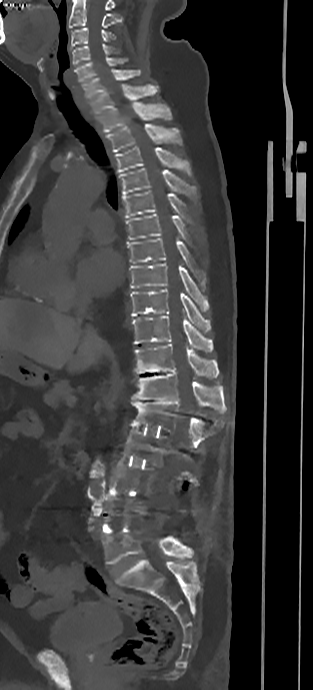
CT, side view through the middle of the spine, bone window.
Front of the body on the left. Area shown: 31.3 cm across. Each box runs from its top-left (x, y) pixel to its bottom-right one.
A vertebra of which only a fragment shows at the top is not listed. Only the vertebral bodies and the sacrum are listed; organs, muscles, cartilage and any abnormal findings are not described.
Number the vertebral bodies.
Vertebral levels from the top down:
- C2: (68, 0) to (86, 25) (only partly shown)
- C3: (71, 28) to (89, 41)
- C4: (73, 46) to (90, 57)
- C5: (77, 62) to (95, 76)
- C6: (85, 78) to (101, 94)
- C7: (93, 92) to (111, 110)
- T1: (101, 108) to (123, 127)
- T2: (110, 127) to (132, 147)
- T3: (118, 147) to (141, 167)
- T4: (123, 169) to (148, 189)
- T5: (124, 191) to (154, 213)
- T6: (129, 214) to (161, 237)
- T7: (130, 238) to (164, 261)
- T8: (132, 262) to (167, 285)
- T9: (133, 289) to (168, 311)
- T10: (135, 316) to (170, 339)
- T11: (137, 344) to (174, 371)
- T12: (137, 372) to (178, 399)
- L1: (136, 400) to (176, 429)
- L2: (127, 430) to (167, 463)
- L3: (112, 460) to (154, 493)
- L4: (107, 494) to (144, 525)
- L5: (104, 528) to (141, 561)
- Sacrum and coccyx: (117, 558) to (200, 679)